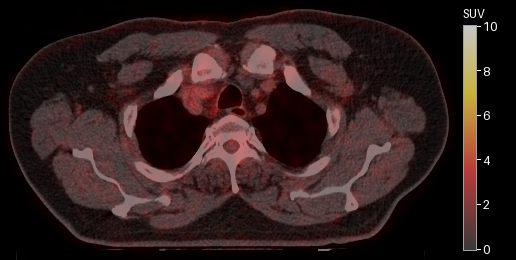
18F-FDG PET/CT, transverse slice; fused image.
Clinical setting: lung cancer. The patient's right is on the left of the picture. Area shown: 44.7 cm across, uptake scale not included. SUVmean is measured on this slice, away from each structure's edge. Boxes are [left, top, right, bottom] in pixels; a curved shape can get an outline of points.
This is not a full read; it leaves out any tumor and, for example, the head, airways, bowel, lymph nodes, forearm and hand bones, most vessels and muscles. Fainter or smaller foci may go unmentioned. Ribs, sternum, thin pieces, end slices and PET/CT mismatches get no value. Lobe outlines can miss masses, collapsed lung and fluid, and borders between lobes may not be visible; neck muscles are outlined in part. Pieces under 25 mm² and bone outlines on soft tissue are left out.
Level of the thoracic inlet.
| Structure | Location | Uptake |
|---|---|---|
| left upper lobe | [255, 86, 325, 165] | SUVmean 0.5 |
| right upper lobe | [136, 96, 208, 168] | SUVmean 0.5 |
| left thyroid lobe | [237, 75, 252, 86] | - |
| left deep back muscles | [238, 160, 269, 189] | SUVmean 0.9 |
| right deep back muscles | [195, 160, 228, 192] | SUVmean 0.9 |
| left clavicle | [245, 45, 273, 73] | SUVmean 1.1 |
| right clavicle | [190, 53, 223, 81] | SUVmean 1.7 |
| left scapula | outline 385,143 390,145 388,150 375,155 351,186 356,208 345,208 346,197 341,192 322,194 317,198 292,198 292,192 300,189 316,194 325,187 344,185 362,168 369,146 | SUVmean 0.8 |
| right scapula | outline 86,148 91,150 99,172 113,179 126,193 140,198 165,195 168,201 160,206 137,203 123,216 114,213 113,208 123,200 122,194 113,182 96,173 88,159 73,154 75,149 | SUVmean 0.7 |
| vertebrae (parts of two levels) | [212, 115, 248, 129] and outline 235,133 244,133 249,148 260,158 258,162 251,155 245,155 235,164 235,192 228,163 218,155 204,165 202,163 205,153 215,146 216,136 | - |
| right ribs | [155, 72, 180, 99] and [124, 106, 135, 135] and outline 208,129 212,135 210,146 199,162 175,179 164,182 152,179 136,166 141,163 164,172 181,172 204,142 | - |
| left ribs | [285, 67, 309, 95] and [327, 110, 338, 135] and [249, 129, 264, 152] and [296, 158, 328, 175] | - |